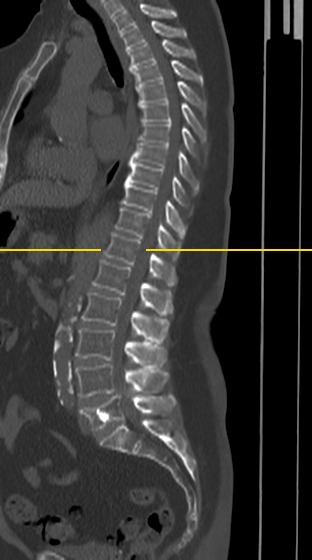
The yellow line on this side view shows where the following axial slice lies.
Level: T12.
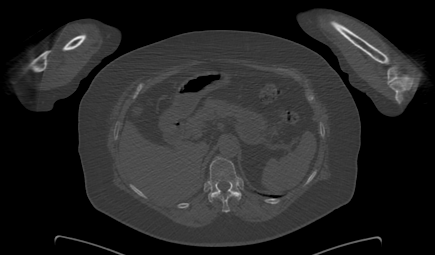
Axial CT, bone window.
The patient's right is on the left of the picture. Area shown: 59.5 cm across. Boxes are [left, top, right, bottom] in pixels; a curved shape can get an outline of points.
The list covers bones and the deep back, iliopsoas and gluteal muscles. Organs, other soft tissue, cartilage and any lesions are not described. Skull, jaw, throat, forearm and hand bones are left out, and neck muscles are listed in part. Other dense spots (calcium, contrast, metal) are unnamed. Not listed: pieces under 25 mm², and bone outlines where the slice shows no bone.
| Structure | Location |
|---|---|
| part of T11 | [222, 193, 235, 211] |
| T12 vertebra | [207, 158, 240, 201] |
| left 8th rib | [308, 97, 313, 99] |
| left 9th rib | [319, 122, 324, 135] |
| left 10th rib | [305, 169, 316, 184] |
| left 11th rib | [265, 199, 279, 202] |
| left 12th rib | [239, 181, 243, 189] |
| right 9th rib | [114, 121, 119, 139] |
| right 10th rib | [130, 184, 145, 197] |
| right 11th rib | [177, 203, 188, 207] |
| right 12th rib | [204, 184, 208, 191] |
| left humerus | [389, 77, 405, 102] |
| left deep back muscles | [231, 196, 273, 219] |
| right deep back muscles | [173, 200, 220, 223] |